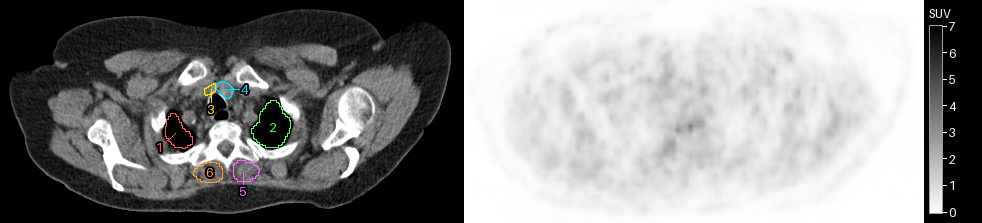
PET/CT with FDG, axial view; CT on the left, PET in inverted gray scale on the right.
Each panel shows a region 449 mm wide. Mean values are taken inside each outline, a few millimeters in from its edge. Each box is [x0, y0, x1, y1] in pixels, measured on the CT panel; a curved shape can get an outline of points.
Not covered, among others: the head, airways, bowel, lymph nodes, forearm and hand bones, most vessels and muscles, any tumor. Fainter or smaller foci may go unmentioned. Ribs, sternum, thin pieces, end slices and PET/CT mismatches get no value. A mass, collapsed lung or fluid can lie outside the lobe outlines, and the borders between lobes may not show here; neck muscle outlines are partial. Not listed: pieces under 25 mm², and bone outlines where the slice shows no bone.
Level of the thoracic inlet.
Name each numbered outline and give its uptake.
1: upper lobe of the right lung
2: upper lobe of the left lung, mean SUV 0.5
3: right lobe of the thyroid
4: left lobe of the thyroid
5: left paraspinal muscles, mean SUV 0.9
6: right paraspinal muscles, mean SUV 1.1
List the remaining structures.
Left clavicle: [236, 66, 268, 88]; mean SUV 1.0
Right clavicle: [178, 62, 206, 84]; mean SUV 1.1
Left humerus: [337, 87, 374, 130]; mean SUV 0.7
Left scapula: outline 337,119 360,131 346,142 358,152 359,158 345,176 343,173 349,164 345,151 339,146 326,149 322,145 335,128; mean SUV 0.9
Right scapula: outline 97,120 110,125 122,155 137,166 117,164 113,167 113,178 122,189 116,189 112,184 103,149 88,137 89,128; mean SUV 0.8
Vertebrae (parts of two levels): [209, 122, 240, 138] and [192, 139, 257, 167]; mean SUV 1.5
Right ribs: [153, 113, 164, 132] and outline 207,139 204,147 189,161 170,162 160,156 185,153
Left ribs: [279, 92, 298, 119] and outline 244,138 268,151 296,144 289,153 276,158 268,158 259,155 245,142